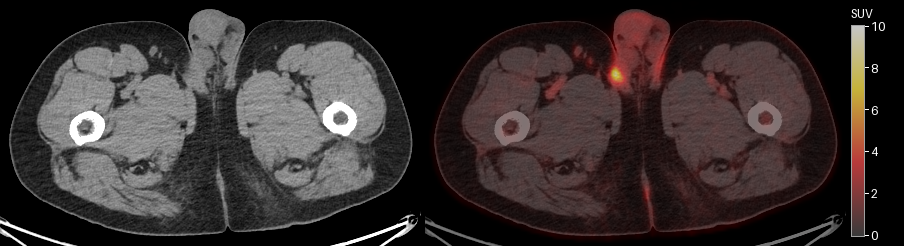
18F-FDG PET/CT, axial slice; left: CT; right: fused PET/CT.
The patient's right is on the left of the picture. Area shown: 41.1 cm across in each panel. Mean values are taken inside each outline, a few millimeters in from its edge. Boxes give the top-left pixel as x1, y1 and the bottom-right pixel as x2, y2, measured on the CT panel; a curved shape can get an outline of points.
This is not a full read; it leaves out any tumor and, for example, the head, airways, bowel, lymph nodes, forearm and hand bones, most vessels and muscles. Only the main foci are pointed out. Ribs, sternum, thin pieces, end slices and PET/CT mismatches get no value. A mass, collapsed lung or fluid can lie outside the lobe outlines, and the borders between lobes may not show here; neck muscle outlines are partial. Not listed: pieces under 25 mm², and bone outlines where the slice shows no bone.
Upper thighs.
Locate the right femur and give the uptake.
At x1=69 y1=111 x2=104 y2=145; SUVmean 0.7.
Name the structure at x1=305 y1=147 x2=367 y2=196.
Left gluteus maximus, SUVmean 0.5.
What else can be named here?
Left femur: x1=322 y1=101 x2=356 y2=135; SUVmean 0.7
Right gluteus maximus: x1=57 y1=155 x2=172 y2=214; SUVmean 0.5
There is a focus of increased uptake in the region below the hip bones, right of the midline (peak SUV 8.5 in this picture), at x1=185 y1=66 x2=198 y2=82.